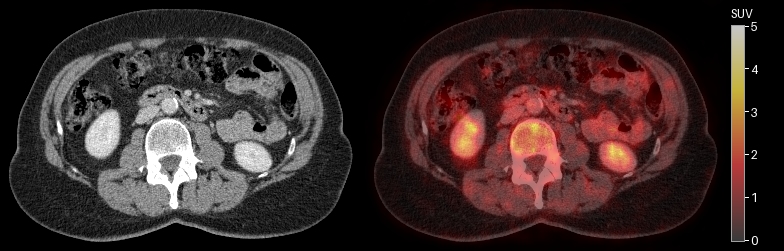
[18F]FDG PET/CT, transverse slice; left: CT; right: fused PET/CT.
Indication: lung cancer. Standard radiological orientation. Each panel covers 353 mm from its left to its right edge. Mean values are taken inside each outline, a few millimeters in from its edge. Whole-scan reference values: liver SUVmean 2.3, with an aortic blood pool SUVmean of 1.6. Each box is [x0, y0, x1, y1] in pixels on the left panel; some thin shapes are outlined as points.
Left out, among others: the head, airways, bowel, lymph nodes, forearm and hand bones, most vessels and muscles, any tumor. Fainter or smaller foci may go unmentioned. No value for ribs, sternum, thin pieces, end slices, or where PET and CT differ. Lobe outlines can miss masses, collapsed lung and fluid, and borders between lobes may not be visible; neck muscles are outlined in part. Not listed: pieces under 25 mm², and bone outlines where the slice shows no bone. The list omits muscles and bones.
The slice passes through the abdomen.
[{"structure": "left kidney", "location": "[233, 142, 271, 171]", "uptake": "mean SUV 2.4, similar to the liver"}, {"structure": "right kidney", "location": "[84, 109, 120, 159]", "uptake": "mean SUV 2.3, similar to the liver"}, {"structure": "aorta", "location": "[161, 100, 177, 113]"}, {"structure": "IVC", "location": "[135, 105, 159, 122]", "uptake": "mean SUV 1.5, below the liver"}]